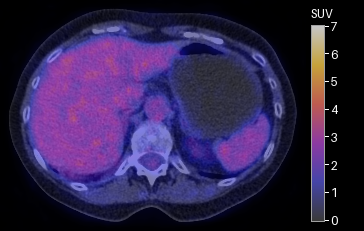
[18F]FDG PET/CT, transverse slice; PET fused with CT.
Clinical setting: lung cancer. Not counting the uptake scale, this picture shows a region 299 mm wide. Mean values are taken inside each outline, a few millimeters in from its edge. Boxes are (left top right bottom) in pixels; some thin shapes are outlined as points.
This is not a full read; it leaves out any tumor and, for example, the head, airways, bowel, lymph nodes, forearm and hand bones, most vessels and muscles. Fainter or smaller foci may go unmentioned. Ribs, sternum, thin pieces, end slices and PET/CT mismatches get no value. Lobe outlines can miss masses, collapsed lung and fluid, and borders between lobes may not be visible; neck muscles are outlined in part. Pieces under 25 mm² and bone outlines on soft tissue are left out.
Abdominal level.
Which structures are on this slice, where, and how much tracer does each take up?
[{"structure": "right adrenal gland", "location": "(121 110 132 133)"}, {"structure": "liver", "location": "(30 37 189 174)", "uptake": "SUVmean 2.6"}, {"structure": "spleen", "location": "(211 115 269 170)", "uptake": "SUVmean 2.4"}, {"structure": "stomach", "location": "(168 43 261 139)", "uptake": "SUVmean 0.4"}, {"structure": "aorta", "location": "(144 97 170 120)", "uptake": "SUVmean 2.2"}, {"structure": "inferior vena cava", "location": "(119 98 140 109)"}, {"structure": "left deep back muscles", "location": "(157 177 215 202)", "uptake": "SUVmean 0.9"}, {"structure": "right deep back muscles", "location": "(91 178 146 202)", "uptake": "SUVmean 0.8"}, {"structure": "vertebra", "location": "(131 124 172 183)", "uptake": "SUVmean 1.4"}, {"structure": "right ribs", "location": "(47 49 59 62) and (31 77 38 88) and (24 107 29 122) and (34 150 47 170) and (120 158 131 174) and (71 183 87 190)"}, {"structure": "left ribs", "location": "(253 54 264 65) and (270 78 275 88) and (274 103 281 117) and (264 144 273 160) and (172 158 189 173) and (217 178 235 185)"}]